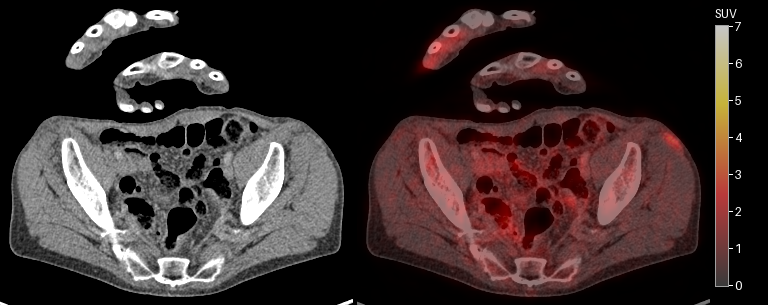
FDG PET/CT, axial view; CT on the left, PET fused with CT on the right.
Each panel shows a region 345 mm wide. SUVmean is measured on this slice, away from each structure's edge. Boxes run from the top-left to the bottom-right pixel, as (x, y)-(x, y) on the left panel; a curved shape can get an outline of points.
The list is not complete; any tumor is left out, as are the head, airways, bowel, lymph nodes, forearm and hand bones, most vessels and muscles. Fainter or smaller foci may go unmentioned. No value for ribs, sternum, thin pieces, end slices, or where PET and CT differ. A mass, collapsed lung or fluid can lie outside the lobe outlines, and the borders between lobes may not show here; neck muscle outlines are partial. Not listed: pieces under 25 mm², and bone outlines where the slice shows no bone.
Pelvis.
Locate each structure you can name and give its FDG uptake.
| Structure | Location | Uptake |
|---|---|---|
| left iliac artery | (223, 150)-(232, 160) | - |
| right iliac artery | (114, 150)-(122, 159) | - |
| left iliac vein | (223, 161)-(232, 177) | - |
| right iliac vein | (117, 160)-(127, 174) | - |
| left gluteus maximus | outline (291, 227) (321, 228) (306, 249) (277, 254) (232, 276) (220, 277) (228, 264) (259, 241) | SUVmean 0.6 |
| right gluteus maximus | outline (31, 218) (75, 233) (121, 263) (130, 280) (120, 279) (109, 269) (43, 245) (30, 231) (28, 223) | SUVmean 0.6 |
| left gluteus medius | (257, 143)-(333, 234) | SUVmean 0.8 |
| right gluteus medius | outline (30, 146) (38, 147) (39, 174) (45, 188) (90, 232) (80, 231) (67, 223) (34, 219) (28, 214) (20, 189) (20, 164) | SUVmean 0.8 |
| left gluteus minimus | outline (296, 143) (303, 144) (303, 182) (283, 208) (267, 214) (268, 207) (287, 185) (290, 149) | SUVmean 0.8 |
| right gluteus minimus | outline (45, 138) (52, 138) (55, 143) (62, 179) (84, 215) (68, 208) (48, 182) (43, 169) (42, 144) | SUVmean 1.0 |
| left iliopsoas | (233, 126)-(287, 180) | SUVmean 0.9 |
| right iliopsoas | outline (66, 126) (78, 130) (91, 143) (112, 155) (115, 171) (109, 183) (102, 185) (96, 179) (76, 141) (63, 131) | SUVmean 1.0 |
| left ilium | (240, 143)-(283, 223) | SUVmean 1.3 |
| right ilium | outline (65, 138) (75, 141) (85, 166) (104, 192) (113, 228) (121, 230) (115, 236) (121, 256) (114, 252) (113, 238) (109, 234) (102, 235) (105, 229) (91, 219) (68, 185) (62, 160) | SUVmean 1.5 |
| sacrum | (123, 249)-(222, 285) | SUVmean 0.9 |